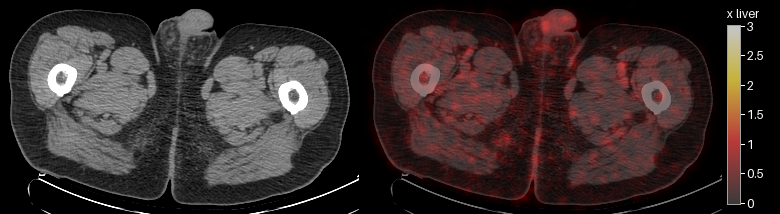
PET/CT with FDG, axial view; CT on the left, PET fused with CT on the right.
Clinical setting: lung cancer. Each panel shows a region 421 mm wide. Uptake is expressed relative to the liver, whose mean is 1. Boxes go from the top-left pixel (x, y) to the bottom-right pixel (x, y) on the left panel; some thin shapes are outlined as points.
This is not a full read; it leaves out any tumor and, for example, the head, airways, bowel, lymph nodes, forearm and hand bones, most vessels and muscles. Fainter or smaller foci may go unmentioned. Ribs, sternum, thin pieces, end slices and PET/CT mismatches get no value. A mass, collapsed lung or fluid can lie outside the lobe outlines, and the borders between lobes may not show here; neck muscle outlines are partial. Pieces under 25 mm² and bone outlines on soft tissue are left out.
Level of the upper thighs, below the pelvic bones.
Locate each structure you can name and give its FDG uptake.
| Structure | Location | Uptake |
|---|---|---|
| left gluteus maximus | (209, 125) to (297, 183) | mean uptake 0.2 times the liver's |
| right gluteus maximus | (50, 114) to (129, 171) | mean uptake 0.3 times the liver's |
| left femur | (279, 81) to (307, 113) | mean uptake 0.3 times the liver's |
| right femur | (48, 63) to (76, 95) | mean uptake 0.4 times the liver's |